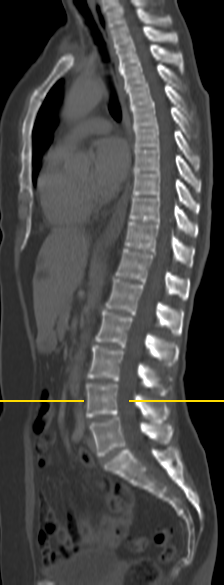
Sagittal CT along the spine; the yellow line, broken over the vertebra, marks the level of the next picture.
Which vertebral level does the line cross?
The slice is at L4.
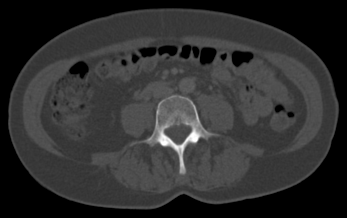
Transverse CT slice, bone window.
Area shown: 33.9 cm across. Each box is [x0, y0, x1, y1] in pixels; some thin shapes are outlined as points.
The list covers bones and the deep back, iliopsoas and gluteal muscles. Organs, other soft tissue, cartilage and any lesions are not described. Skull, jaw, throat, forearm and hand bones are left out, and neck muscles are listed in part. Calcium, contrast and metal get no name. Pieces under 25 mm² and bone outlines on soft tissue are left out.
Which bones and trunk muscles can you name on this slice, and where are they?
| Structure | Location |
|---|---|
| L4 vertebra | outline 172,95 191,99 200,125 212,133 186,144 182,153 183,174 180,174 178,153 171,146 143,142 155,129 158,103 |
| left deep back muscles | [189, 143, 245, 188] |
| right deep back muscles | [115, 150, 177, 191] |
| left psoas | [198, 95, 232, 129] |
| right psoas | [123, 103, 152, 134] |